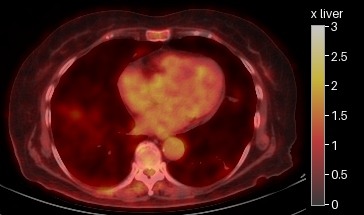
[18F]FDG PET/CT, axial view; fused image.
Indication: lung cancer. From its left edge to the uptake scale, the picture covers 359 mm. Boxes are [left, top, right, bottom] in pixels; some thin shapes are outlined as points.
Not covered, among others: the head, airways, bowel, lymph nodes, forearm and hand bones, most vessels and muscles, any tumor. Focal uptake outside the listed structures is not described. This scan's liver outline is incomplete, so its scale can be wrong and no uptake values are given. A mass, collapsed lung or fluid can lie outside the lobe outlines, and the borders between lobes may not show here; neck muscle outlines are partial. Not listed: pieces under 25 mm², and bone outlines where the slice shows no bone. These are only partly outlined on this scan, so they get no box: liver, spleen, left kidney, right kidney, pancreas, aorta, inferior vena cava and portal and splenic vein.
Left lower lobe at [169, 101, 255, 185]. Right lower lobe: [51, 92, 145, 186]. The right middle lobe is at [55, 40, 160, 107]. Left upper lobe: outline 184,37 204,37 215,41 240,60 249,72 255,91 255,102 251,100 230,103 214,117 224,100 230,97 227,72 209,54 180,48 173,43. Myocardium at outline 198,58 209,58 218,63 223,72 224,85 220,103 214,113 203,121 190,123 190,119 204,112 212,103 218,86 216,72 208,64 200,63 189,70 180,85 170,85 169,81 186,64. Left atrium: [138, 102, 187, 132]. Right atrium at [117, 66, 149, 111]. The left ventricle is at [165, 64, 217, 119]. Right ventricle at [150, 53, 194, 80]. The left deep back muscles are at [155, 182, 184, 197]. Right deep back muscles at [121, 182, 146, 197]. The sternum is at [146, 30, 169, 40]. Vertebrae (parts of two levels): [136, 143, 161, 177] and [136, 176, 162, 189]. The right ribs are at [59, 58, 74, 75] and [46, 86, 53, 100] and [46, 110, 50, 126] and [52, 147, 70, 177] and [115, 164, 137, 189]. Left ribs at [242, 59, 254, 74] and [256, 86, 262, 99] and [254, 113, 259, 128] and [228, 145, 249, 177] and [160, 163, 185, 187].